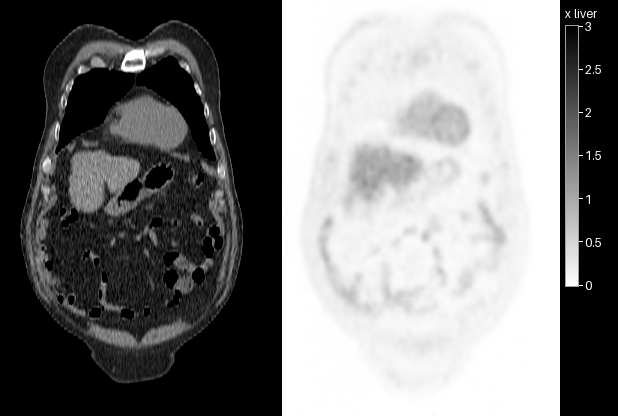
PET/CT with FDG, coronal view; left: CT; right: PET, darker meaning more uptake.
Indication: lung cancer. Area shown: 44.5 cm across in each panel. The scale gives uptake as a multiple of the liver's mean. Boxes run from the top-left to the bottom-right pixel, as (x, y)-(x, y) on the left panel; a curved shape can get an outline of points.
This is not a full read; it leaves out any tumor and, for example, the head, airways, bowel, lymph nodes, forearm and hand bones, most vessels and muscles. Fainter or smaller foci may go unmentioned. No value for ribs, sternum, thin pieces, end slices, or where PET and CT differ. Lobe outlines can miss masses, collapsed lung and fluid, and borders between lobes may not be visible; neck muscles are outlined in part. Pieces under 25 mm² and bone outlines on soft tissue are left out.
The plane lies in the front part of the trunk.
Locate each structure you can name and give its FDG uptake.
Anatomy and uptake:
Liver: (69, 150)-(139, 212); here 0.9 times the whole liver's mean
Right middle lobe: (57, 91)-(124, 149); mean uptake 0.1 times the liver's
Left upper lobe: outline (169, 56) (172, 59) (176, 59) (179, 68) (189, 75) (195, 93) (199, 97) (199, 102) (202, 103) (203, 118) (208, 131) (209, 143) (213, 150) (213, 159) (212, 155) (203, 155) (203, 150) (199, 149) (189, 122) (179, 106) (172, 102) (171, 99) (163, 96) (162, 93) (159, 93) (158, 90) (149, 87) (148, 83) (137, 83) (138, 75) (146, 72) (147, 69) (152, 69) (153, 66) (158, 66) (162, 59) (168, 59); mean uptake 0.1 times the liver's
Right upper lobe: (70, 69)-(133, 93); mean uptake 0.1 times the liver's
Stomach: (104, 163)-(175, 215); mean uptake 0.3 times the liver's
Myocardium: (150, 106)-(188, 149)
Left ventricle: (158, 113)-(182, 143); mean uptake 0.7 times the liver's
Right ventricle: (113, 94)-(162, 146); mean uptake 0.6 times the liver's
Sternum: (121, 50)-(145, 71)
Right ribs: (66, 81)-(72, 90) and (61, 97)-(66, 105) and (56, 125)-(58, 140) and (45, 156)-(48, 162)
Left ribs: (181, 63)-(189, 71) and (195, 84)-(200, 93) and (204, 106)-(208, 115) and (210, 128)-(215, 143) and (218, 163)-(224, 171)